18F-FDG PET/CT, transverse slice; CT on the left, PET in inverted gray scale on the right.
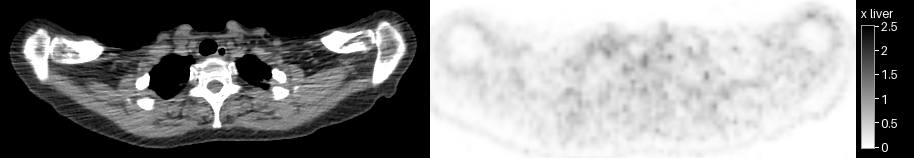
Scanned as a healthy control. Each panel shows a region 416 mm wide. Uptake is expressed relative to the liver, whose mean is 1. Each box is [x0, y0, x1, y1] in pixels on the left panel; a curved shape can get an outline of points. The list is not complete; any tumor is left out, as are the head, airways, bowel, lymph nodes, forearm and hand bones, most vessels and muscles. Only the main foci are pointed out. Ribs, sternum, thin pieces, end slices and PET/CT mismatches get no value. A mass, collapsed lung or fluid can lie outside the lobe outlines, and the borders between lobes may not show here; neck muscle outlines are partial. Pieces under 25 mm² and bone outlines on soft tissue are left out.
Lower neck and top of the chest.
[{"structure": "left upper lobe", "location": "[241, 58, 266, 75]"}, {"structure": "right upper lobe", "location": "[152, 58, 189, 95]"}, {"structure": "left deep back muscles", "location": "[222, 96, 250, 121]", "uptake": "mean uptake 0.4 times the liver's"}, {"structure": "right deep back muscles", "location": "[179, 99, 212, 122]", "uptake": "mean uptake 0.4 times the liver's"}, {"structure": "left clavicle", "location": "[321, 31, 374, 52]", "uptake": "mean uptake 0.4 times the liver's"}, {"structure": "right clavicle", "location": "[50, 38, 102, 62]", "uptake": "mean uptake 0.3 times the liver's"}, {"structure": "left scapula", "location": "[373, 23, 402, 83]", "uptake": "mean uptake 0.2 times the liver's"}, {"structure": "right scapula", "location": "[25, 30, 50, 80]", "uptake": "mean uptake 0.0 times the liver's"}, {"structure": "vertebrae (parts of two levels)", "location": "[196, 59, 227, 69] and outline 214,71 227,71 230,81 241,86 238,92 229,93 222,100 218,110 219,127 214,127 216,113 213,105 204,96 188,95 199,84 200,74", "uptake": "mean uptake 0.5 times the liver's"}, {"structure": "right ribs", "location": "[190, 68, 196, 79] and [137, 74, 148, 89] and [139, 99, 153, 109]"}, {"structure": "left ribs", "location": "[231, 65, 235, 72] and [273, 70, 284, 82] and [272, 88, 287, 99]"}]